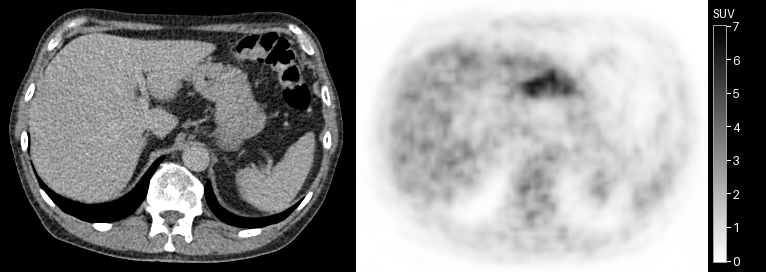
18F-FDG PET/CT, transverse slice; left: CT; right: PET, darker meaning more uptake.
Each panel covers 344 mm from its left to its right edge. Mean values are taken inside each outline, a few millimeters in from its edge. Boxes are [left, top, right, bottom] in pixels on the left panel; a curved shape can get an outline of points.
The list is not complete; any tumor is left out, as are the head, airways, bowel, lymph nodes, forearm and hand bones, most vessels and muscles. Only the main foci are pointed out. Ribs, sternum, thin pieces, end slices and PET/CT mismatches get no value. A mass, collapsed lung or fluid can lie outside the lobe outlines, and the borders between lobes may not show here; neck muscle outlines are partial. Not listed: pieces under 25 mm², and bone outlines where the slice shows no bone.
Lower chest and upper abdomen.
[{"structure": "right adrenal gland", "location": "[142, 134, 147, 146]"}, {"structure": "liver", "location": "[30, 34, 215, 202]", "uptake": "SUVmean 2.1"}, {"structure": "left lower lobe", "location": "outline 207,184 217,206 245,220 273,217 295,206 277,222 261,227 242,227 225,222 211,210 205,196"}, {"structure": "right lower lobe", "location": "outline 157,160 160,162 150,175 141,202 126,216 106,222 90,222 67,213 40,185 62,200 84,206 104,206 132,192", "uptake": "SUVmean 0.3"}, {"structure": "spleen", "location": "[236, 132, 315, 211]", "uptake": "SUVmean 1.2"}, {"structure": "stomach", "location": "[188, 61, 264, 148]", "uptake": "SUVmean 2.0; in or next to it: peak SUV 6.4 in this picture"}, {"structure": "aorta", "location": "[182, 144, 209, 171]", "uptake": "SUVmean 2.2"}, {"structure": "inferior vena cava", "location": "[147, 126, 161, 136]"}, {"structure": "portal and splenic vein", "location": "[134, 69, 147, 110] and [264, 154, 272, 166]"}, {"structure": "left deep back muscles", "location": "[177, 226, 247, 253]", "uptake": "SUVmean 1.3"}, {"structure": "right deep back muscles", "location": "[102, 221, 163, 251]", "uptake": "SUVmean 1.1"}, {"structure": "vertebrae (parts of two levels)", "location": "[147, 164, 201, 240] and [156, 226, 166, 233] and [174, 228, 184, 233] and [165, 243, 173, 250]", "uptake": "SUVmean 2.6"}, {"structure": "right ribs", "location": "[25, 83, 33, 99] and [22, 132, 27, 148] and [40, 189, 53, 205] and [93, 223, 109, 230]"}, {"structure": "left ribs", "location": "[322, 86, 329, 103] and [324, 132, 330, 146] and [299, 192, 312, 208] and [239, 229, 260, 236]"}]